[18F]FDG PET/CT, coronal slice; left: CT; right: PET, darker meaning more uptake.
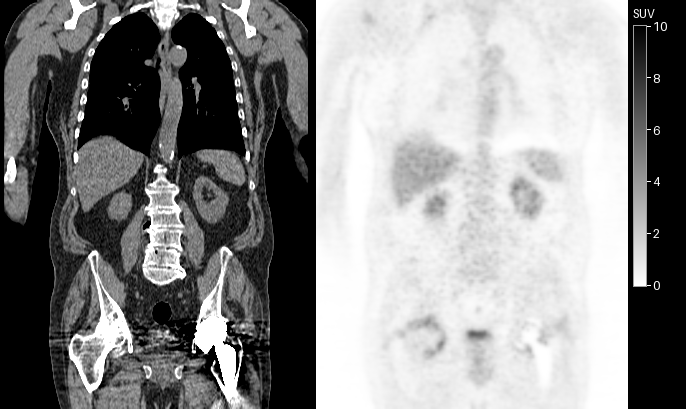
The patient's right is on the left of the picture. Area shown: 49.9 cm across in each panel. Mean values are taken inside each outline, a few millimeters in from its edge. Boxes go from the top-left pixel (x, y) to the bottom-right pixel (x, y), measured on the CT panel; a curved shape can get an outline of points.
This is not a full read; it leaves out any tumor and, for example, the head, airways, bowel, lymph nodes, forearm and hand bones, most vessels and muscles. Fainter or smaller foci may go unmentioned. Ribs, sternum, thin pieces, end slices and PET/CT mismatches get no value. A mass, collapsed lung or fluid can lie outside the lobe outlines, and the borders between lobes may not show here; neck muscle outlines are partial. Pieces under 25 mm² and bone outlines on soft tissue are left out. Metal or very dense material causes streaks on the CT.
The plane lies in the back part of the trunk.
Urinary bladder (151, 332) to (169, 340): peak SUV 6.2 in this picture. Left kidney, (192, 176) to (228, 222), SUVmean about 3.0. The right kidney is at (108, 191) to (130, 220), SUVmean about 3.5. The liver is at (76, 137) to (142, 211), SUVmean about 3.0. Left lower lobe, (177, 68) to (245, 157), SUVmean about 0.4. Right lower lobe, (77, 69) to (158, 153), SUVmean about 0.6. The left upper lobe is at (171, 13) to (231, 76), SUVmean about 0.5. Right upper lobe, (89, 13) to (158, 82), SUVmean about 0.5. The spleen is at (196, 150) to (245, 185), SUVmean about 2.1. Aorta, (158, 77) to (182, 162) and (169, 47) to (187, 67), SUVmean about 1.9. Pulmonary artery at (191, 77) to (201, 89). The left gluteus medius is at (229, 257) to (258, 320), SUVmean about 0.9. The right gluteus medius is at (62, 263) to (88, 339), SUVmean about 0.8. Left gluteus minimus (221, 291) to (235, 322): SUVmean about 0.9. Right gluteus minimus outline (90, 280) (95, 283) (98, 309) (93, 322) (77, 333) (77, 328) (82, 324) (89, 307): SUVmean about 0.6. Left psoas (182, 203) to (201, 264): SUVmean about 1.0. Left iliopsoas, (199, 259) to (219, 299), SUVmean about 0.9. The right psoas is at (122, 208) to (143, 269), SUVmean about 0.8. Right iliopsoas, (99, 263) to (123, 303), SUVmean about 0.8. The left hip bone is at outline (222, 246) (231, 251) (223, 276) (219, 302) (219, 312) (226, 319) (226, 327) (222, 329) (217, 325) (208, 324) (199, 339) (196, 342) (192, 342) (200, 308) (218, 280) (221, 269) (220, 250), SUVmean about 0.9. Left inferior pubic (ischiopubic) ramus: (174, 366) to (182, 378). The right ilium and acetabulum are at outline (93, 250) (96, 251) (97, 255) (98, 277) (117, 304) (128, 326) (131, 352) (127, 350) (127, 343) (122, 340) (124, 338) (118, 331) (103, 329) (97, 325) (100, 318) (99, 298) (87, 258), SUVmean about 1.9. Right pubic bone: (143, 366) to (151, 378). Sacrum (143, 266) to (181, 284): SUVmean about 1.6. Left femur, (194, 321) to (238, 400), SUVmean about 0.4. Right femur (69, 325) to (124, 393): SUVmean about 0.9. Right humerus, (4, 156) to (15, 183), SUVmean about 1.0. Left scapula, outline (241, 0) (249, 0) (246, 22) (254, 28) (254, 35) (249, 38) (246, 37) (242, 19) (235, 12) (232, 12) (230, 8) (225, 8) (238, 8) (241, 5), SUVmean about 0.9. Right scapula, outline (70, 0) (78, 0) (80, 4) (95, 5) (78, 15) (73, 29) (66, 29) (65, 21) (70, 19) (73, 14), SUVmean about 0.8. Vertebrae (parts of 8 levels) (160, 0) to (170, 1) and (172, 0) to (176, 1) and (155, 0) to (176, 14) and (157, 13) to (171, 23) and (151, 169) to (173, 187) and (145, 189) to (177, 209) and (148, 208) to (182, 228) and (145, 229) to (181, 249) and (143, 248) to (184, 273): SUVmean about 1.5. The right ribs are at (130, 2) to (153, 12) and (108, 17) to (119, 23) and (96, 34) to (103, 40) and (88, 49) to (93, 55) and (84, 62) to (88, 70) and (82, 79) to (86, 89) and (80, 96) to (85, 104) and (77, 113) to (82, 121) and (75, 129) to (78, 138) and (74, 152) to (76, 162) and (71, 188) to (74, 194). The left ribs are at (176, 4) to (199, 8) and (206, 17) to (215, 23) and (218, 32) to (223, 38) and (227, 47) to (231, 53) and (232, 62) to (236, 70) and (235, 79) to (239, 85) and (236, 94) to (242, 102) and (238, 111) to (243, 119) and (242, 128) to (246, 138) and (246, 152) to (248, 160) and (250, 180) to (253, 188).
Increased uptake in or close to the left kidney lies at (197, 184) to (203, 188) and (213, 210) to (215, 213); brightest of these: peak SUV 5.1 in this picture. Increased uptake in or close to the right kidney lies at (113, 203) to (117, 211) and (119, 197) to (126, 205); highest among them: peak SUV 4.6 in this picture.